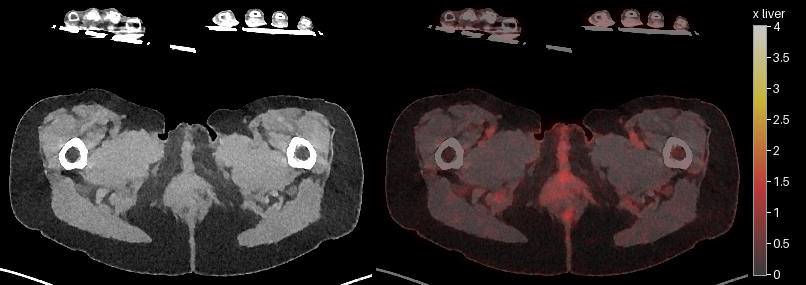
FDG PET/CT, axial view; left: CT; right: fused PET/CT.
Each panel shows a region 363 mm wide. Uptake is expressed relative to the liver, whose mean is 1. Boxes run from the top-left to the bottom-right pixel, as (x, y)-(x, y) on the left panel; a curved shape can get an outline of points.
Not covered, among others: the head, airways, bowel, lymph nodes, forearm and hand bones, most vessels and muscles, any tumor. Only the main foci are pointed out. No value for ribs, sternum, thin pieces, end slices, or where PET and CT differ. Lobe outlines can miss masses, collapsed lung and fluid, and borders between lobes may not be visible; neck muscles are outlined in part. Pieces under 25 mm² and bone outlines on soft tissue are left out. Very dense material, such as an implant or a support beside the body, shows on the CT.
Upper thighs.
Anatomy and uptake:
Left gluteus maximus: (242, 180)-(321, 246); about 0.2 x liver
Right gluteus maximus: (52, 180)-(144, 240); about 0.2 x liver
Left femur: (288, 136)-(316, 168); about 0.3 x liver
Right femur: (59, 137)-(87, 168); about 0.2 x liver